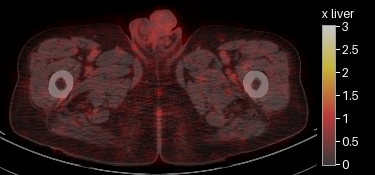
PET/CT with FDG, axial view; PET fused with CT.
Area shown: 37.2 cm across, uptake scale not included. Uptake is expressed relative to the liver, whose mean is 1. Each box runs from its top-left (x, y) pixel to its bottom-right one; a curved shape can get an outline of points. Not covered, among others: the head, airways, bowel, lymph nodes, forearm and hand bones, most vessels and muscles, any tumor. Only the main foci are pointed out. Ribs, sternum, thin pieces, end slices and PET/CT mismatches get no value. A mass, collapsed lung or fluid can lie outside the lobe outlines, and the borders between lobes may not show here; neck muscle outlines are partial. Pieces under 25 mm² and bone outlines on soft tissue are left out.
Upper thighs.
The left gluteus maximus is at (220, 112) to (262, 139), mean uptake 0.2 times the liver's. Right gluteus maximus, (52, 113) to (109, 142), mean uptake 0.3 times the liver's. Left femur, (243, 71) to (268, 97), mean uptake 0.2 times the liver's. Right femur, (48, 70) to (72, 98), mean uptake 0.2 times the liver's.